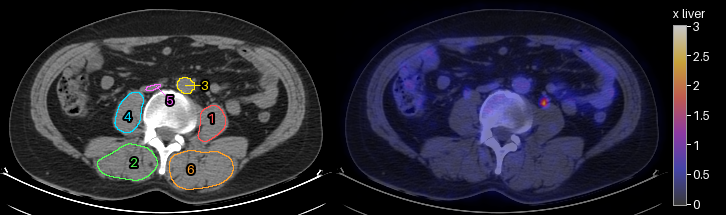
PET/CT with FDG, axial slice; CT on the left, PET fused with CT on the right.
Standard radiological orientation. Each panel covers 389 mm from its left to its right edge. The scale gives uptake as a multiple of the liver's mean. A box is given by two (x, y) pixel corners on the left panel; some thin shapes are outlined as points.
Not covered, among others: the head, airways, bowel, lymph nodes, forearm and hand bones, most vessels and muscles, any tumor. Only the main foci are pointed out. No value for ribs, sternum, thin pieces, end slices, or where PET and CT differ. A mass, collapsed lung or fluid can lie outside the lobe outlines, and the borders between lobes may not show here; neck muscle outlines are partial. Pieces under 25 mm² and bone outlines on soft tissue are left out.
Abdomen.
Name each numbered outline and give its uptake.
1: left psoas, mean uptake 0.2 times the liver's
2: right deep back muscles, mean uptake 0.2 times the liver's
3: aorta, mean uptake 0.7 times the liver's
4: right psoas, mean uptake 0.3 times the liver's
5: inferior vena cava
6: left deep back muscles, mean uptake 0.2 times the liver's
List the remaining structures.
Vertebrae (parts of two levels): (142, 91)-(187, 143) and (183, 122)-(194, 132) and (175, 135)-(183, 144) and outline (153, 139) (157, 139) (164, 147) (175, 143) (180, 147) (168, 154) (162, 173) (159, 172) (161, 166) (159, 151) (150, 144); mean uptake 0.7 times the liver's